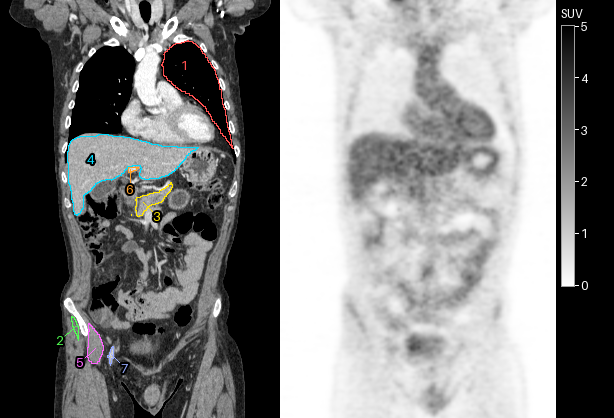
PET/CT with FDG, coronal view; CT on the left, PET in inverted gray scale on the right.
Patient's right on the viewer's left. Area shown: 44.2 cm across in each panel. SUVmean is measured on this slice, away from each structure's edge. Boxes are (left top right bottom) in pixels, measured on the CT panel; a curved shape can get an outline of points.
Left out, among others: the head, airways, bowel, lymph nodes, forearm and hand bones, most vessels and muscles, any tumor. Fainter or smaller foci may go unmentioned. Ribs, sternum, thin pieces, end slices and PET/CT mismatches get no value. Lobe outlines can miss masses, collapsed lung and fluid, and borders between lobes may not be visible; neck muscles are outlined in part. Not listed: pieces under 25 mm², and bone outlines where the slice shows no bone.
The plane lies in the front part of the trunk.
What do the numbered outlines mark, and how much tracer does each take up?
1: upper lobe of the left lung, mean SUV 0.4, well below the liver
2: right gluteus minimus
3: pancreas, mean SUV 1.7, below the liver
4: liver, mean SUV 2.7
5: right iliopsoas muscle, mean SUV 0.7
6: portal or splenic vein
7: right external iliac or femoral artery
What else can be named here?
Bladder: (131 343 146 352); SUV up to 3.5 here
Gallbladder: (91 180 115 198); mean SUV 1.2, below the liver
Lower lobe of the right lung: (68 134 78 141)
Middle lobe of the right lung: (69 94 128 134); mean SUV 0.5, well below the liver
Upper lobe of the right lung: (76 46 133 95); mean SUV 0.4, well below the liver
Stomach with its contents: (182 147 216 181) and (170 189 186 207); mean SUV 1.8, below the liver
Left lobe of the thyroid: (149 0 161 24); mean SUV 1.6, below the liver
Right lobe of the thyroid: (130 0 143 26); mean SUV 1.6, below the liver
Heart muscle: (167 103 215 142); mean SUV 2.7, similar to the liver
Right atrium: (120 97 147 136); mean SUV 2.0, below the liver
Left ventricle: (183 111 211 140); mean SUV 2.4, similar to the liver
Right ventricle: (143 96 188 143); mean SUV 2.4, similar to the liver
Aorta: (134 51 160 112); mean SUV 2.4, similar to the liver
Pulmonary artery: (156 79 177 96); mean SUV 2.3, similar to the liver
Left iliac bone: (213 298 221 316)
Right iliac bone: outline 67,297 70,298 84,322 87,330 86,335 81,332 76,317 65,306 64,300; mean SUV 1.5
Left clavicle: (158 16 177 43); mean SUV 1.1
Right clavicle: (111 16 126 35); mean SUV 1.1
Right ribs: (103 38 117 45) and (88 47 94 55) and (76 62 81 70) and (72 81 78 91) and (68 100 73 108) and (65 115 69 126) and (62 141 66 151) and (62 171 66 181) and (65 197 69 206)
Left ribs: (173 34 191 41) and (200 43 205 50) and (211 60 217 68) and (219 77 224 89) and (224 100 228 108) and (229 121 233 132) and (234 145 238 155) and (229 181 235 195)